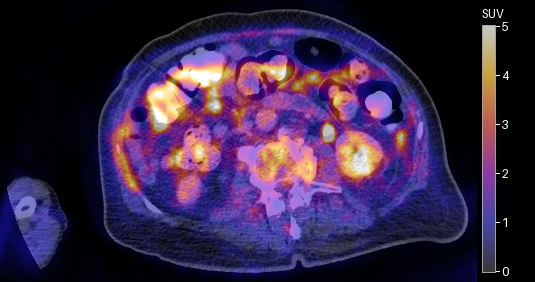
18F-FDG PET/CT, axial slice; PET fused with CT.
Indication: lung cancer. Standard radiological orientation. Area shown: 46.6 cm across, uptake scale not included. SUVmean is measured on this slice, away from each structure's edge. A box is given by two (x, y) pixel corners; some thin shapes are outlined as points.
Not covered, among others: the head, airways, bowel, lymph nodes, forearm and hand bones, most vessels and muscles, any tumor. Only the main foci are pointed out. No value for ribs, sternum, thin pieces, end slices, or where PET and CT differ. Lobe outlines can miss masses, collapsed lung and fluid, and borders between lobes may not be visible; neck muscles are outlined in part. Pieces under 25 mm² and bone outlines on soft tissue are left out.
The slice passes through the abdomen.
| Structure | Location | Uptake |
|---|---|---|
| left kidney | (335, 131)-(382, 176) | SUVmean 4.0 |
| right kidney | (177, 174)-(200, 204) | - |
| aorta | (255, 110)-(276, 130) | SUVmean 2.5 |
| inferior vena cava | (237, 120)-(251, 132) | - |
| left deep back muscles | (300, 196)-(365, 240) | SUVmean 1.0 |
| right deep back muscles | (220, 214)-(288, 249) | SUVmean 1.0 |
| left psoas | (315, 139)-(339, 181) | SUVmean 1.9 |
| right psoas | (232, 167)-(251, 206) | SUVmean 1.5 |
| vertebrae (parts of two levels) | (242, 137)-(340, 215) and (291, 194)-(302, 206) and (274, 200)-(283, 213) and (291, 219)-(299, 238) | SUVmean 2.9 |
| right rib | (144, 199)-(159, 212) | - |
| left rib | (418, 122)-(422, 135) | - |
Increased uptake in or close to the left kidney lies at (323, 124)-(334, 141), (343, 148)-(350, 153) and (346, 146)-(370, 173); highest among them: peak above SUV 5, the top of the scale.
Further areas of uptake in the abdomen or pelvis: (176, 70)-(222, 112), (150, 79)-(174, 130), (262, 67)-(288, 84), (196, 146)-(203, 157), (168, 105)-(178, 114) and (172, 152)-(179, 163); brightest of these: peak above SUV 5, the top of the scale.